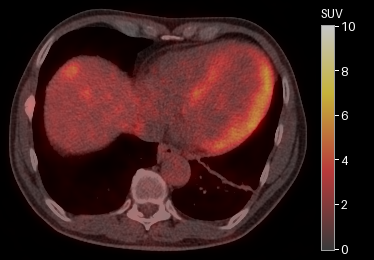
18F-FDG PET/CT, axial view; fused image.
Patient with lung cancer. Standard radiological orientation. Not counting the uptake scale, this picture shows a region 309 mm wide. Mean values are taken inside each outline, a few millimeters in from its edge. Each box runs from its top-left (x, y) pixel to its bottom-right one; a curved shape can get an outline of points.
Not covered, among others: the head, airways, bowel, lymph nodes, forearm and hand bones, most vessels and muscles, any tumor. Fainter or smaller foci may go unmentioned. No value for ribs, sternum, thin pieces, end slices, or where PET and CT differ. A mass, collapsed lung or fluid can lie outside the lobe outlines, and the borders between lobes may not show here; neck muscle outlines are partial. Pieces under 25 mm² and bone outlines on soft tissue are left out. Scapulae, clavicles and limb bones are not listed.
Level of the lung bases and upper abdomen.
Liver, (44, 57) to (135, 151), mean SUV 2.3. The lower lobe of the left lung is at (173, 150) to (264, 220), mean SUV 0.7. Lower lobe of the right lung outline (39, 84) (44, 84) (40, 131) (46, 145) (59, 154) (65, 157) (94, 154) (109, 146) (119, 135) (157, 144) (155, 162) (135, 170) (123, 200) (112, 210) (71, 213) (45, 188) (33, 133): mean SUV 0.6. The middle lobe of the right lung is at (39, 27) to (149, 83), mean SUV 0.4. The upper lobe of the left lung is at outline (278, 83) (281, 84) (281, 108) (266, 159) (262, 162) (257, 156) (236, 153) (236, 149) (264, 127), mean SUV 0.6. Heart muscle outline (241, 46) (257, 49) (271, 66) (274, 75) (271, 102) (260, 125) (241, 145) (224, 153) (210, 153) (193, 137) (221, 143) (235, 137) (250, 122) (264, 96) (265, 74) (261, 63) (252, 54) (241, 54) (230, 60) (206, 93) (187, 110) (186, 128) (179, 119) (179, 104) (211, 67): mean SUV 4.0. Right atrium (139, 87) to (174, 129): mean SUV 1.9. Left ventricle, (187, 55) to (264, 142), mean SUV 2.4. The right ventricle is at (147, 41) to (240, 106), mean SUV 1.6. The aorta is at (161, 155) to (190, 186), mean SUV 1.8. IVC, (135, 120) to (163, 142), mean SUV 1.6. Left paraspinal muscles, (151, 223) to (206, 239), mean SUV 0.8. The right paraspinal muscles are at (101, 220) to (141, 237), mean SUV 0.9. Vertebrae (parts of two levels) at (137, 169) to (164, 184) and (154, 205) to (167, 216) and (128, 206) to (141, 214) and (126, 212) to (168, 228). Right ribs at (36, 43) to (49, 66) and (25, 97) to (33, 120) and (30, 149) to (37, 171) and (117, 199) to (130, 213) and (47, 200) to (70, 220). Left ribs: (282, 78) to (287, 103) and (275, 126) to (281, 145) and (259, 164) to (267, 185) and (166, 200) to (179, 218) and (219, 209) to (246, 228).
Further areas of uptake in the abdomen or pelvis: (66, 66) to (76, 75); SUV up to 4.5 here.